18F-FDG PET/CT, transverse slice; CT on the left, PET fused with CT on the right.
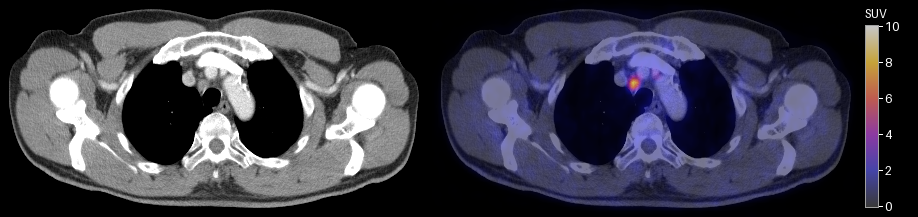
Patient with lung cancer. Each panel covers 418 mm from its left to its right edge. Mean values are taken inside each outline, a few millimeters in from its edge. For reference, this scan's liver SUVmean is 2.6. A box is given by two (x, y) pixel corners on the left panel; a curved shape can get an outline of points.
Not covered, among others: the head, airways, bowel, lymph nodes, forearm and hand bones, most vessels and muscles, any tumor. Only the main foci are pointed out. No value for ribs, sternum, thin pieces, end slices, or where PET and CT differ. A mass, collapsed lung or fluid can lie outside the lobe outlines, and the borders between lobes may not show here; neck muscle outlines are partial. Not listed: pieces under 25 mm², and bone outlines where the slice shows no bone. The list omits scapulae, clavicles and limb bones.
The slice passes through the chest.
Left upper lobe, (236, 61)-(301, 157), SUVmean 0.5, well below the liver. Right upper lobe, (124, 63)-(210, 163), SUVmean 0.4, well below the liver. The aorta is at (227, 87)-(253, 117), SUVmean 1.7, below the liver. The left deep back muscles are at (221, 163)-(250, 182), SUVmean 0.8. The right deep back muscles are at (184, 161)-(212, 182), SUVmean 1.0. Sternum: (182, 32)-(243, 55). Vertebrae (parts of two levels), (199, 113)-(230, 135) and outline (211, 136) (207, 146) (214, 155) (225, 148) (221, 136) (227, 136) (229, 145) (244, 156) (247, 166) (244, 168) (229, 157) (218, 160) (205, 157) (188, 169) (185, 164) (190, 156) (202, 148) (204, 138), SUVmean 1.3. The right ribs are at (153, 40)-(175, 63) and (116, 77)-(132, 103) and (119, 133)-(129, 150) and (187, 133)-(200, 154) and (139, 163)-(160, 172). The left ribs are at (251, 43)-(272, 59) and (301, 89)-(314, 115) and outline (236, 131) (241, 143) (256, 156) (287, 162) (281, 166) (251, 162) (231, 143) and (296, 136)-(307, 152).
Focal uptake in the chest, near the midline, next to the right upper lobe, at (196, 75)-(208, 89): peak SUV 8.3 in this picture.